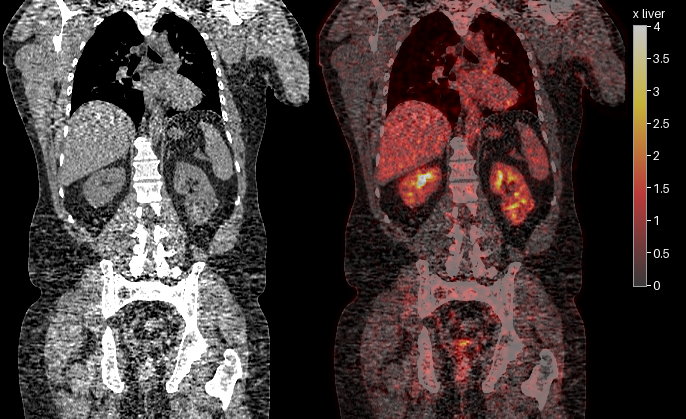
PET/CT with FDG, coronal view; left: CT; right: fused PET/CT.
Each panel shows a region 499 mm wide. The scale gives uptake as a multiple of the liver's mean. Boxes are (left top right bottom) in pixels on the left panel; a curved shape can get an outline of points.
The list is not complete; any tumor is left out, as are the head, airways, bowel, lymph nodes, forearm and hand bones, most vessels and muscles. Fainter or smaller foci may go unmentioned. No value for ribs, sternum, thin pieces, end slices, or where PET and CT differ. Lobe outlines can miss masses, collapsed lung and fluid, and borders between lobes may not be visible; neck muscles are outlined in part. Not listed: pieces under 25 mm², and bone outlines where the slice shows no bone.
The plane lies in the middle of the trunk.
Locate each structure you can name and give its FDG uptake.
| Structure | Location | Uptake |
|---|---|---|
| left adrenal gland | (166 151 171 159) | - |
| right adrenal gland | (121 154 125 160) | - |
| left kidney | (174 164 217 226) | mean uptake 1.6 times the liver's |
| right kidney | (82 168 125 208) | mean uptake 1.8 times the liver's |
| liver | (60 101 132 187) | here 1.1 times the whole liver's mean |
| left lower lobe | (193 107 221 116) and (168 111 177 118) | - |
| right lower lobe | (70 75 143 126) | mean uptake 0.3 times the liver's |
| right middle lobe | (102 73 115 77) | - |
| left upper lobe | (154 16 220 110) | mean uptake 0.3 times the liver's |
| right upper lobe | (74 13 142 80) | mean uptake 0.3 times the liver's |
| spleen | (200 123 232 179) | mean uptake 0.8 times the liver's |
| stomach | (168 129 182 140) | mean uptake 0.7 times the liver's |
| myocardium | (171 81 201 109) | mean uptake 1.0 times the liver's |
| left atrium | (143 72 178 97) | mean uptake 0.8 times the liver's |
| left ventricle | (173 88 189 100) | - |
| aorta | (149 107 162 146) and (155 40 169 52) | mean uptake 0.8 times the liver's |
| portal and splenic vein | (194 151 209 160) | - |
| pulmonary artery | (163 51 174 62) | mean uptake 0.9 times the liver's |
| right deep back muscles | (119 251 128 261) | - |
| right gluteus maximus | (49 287 79 383) and (62 397 85 418) | mean uptake 0.2 times the liver's |
| left gluteus medius | (200 268 243 346) | mean uptake 0.3 times the liver's |
| right gluteus medius | (82 264 102 315) | mean uptake 0.5 times the liver's |
| left gluteus minimus | (204 328 213 340) | - |
| left psoas | (162 190 182 247) | mean uptake 0.2 times the liver's |
| right psoas | (120 186 134 226) | mean uptake 0.2 times the liver's |
| left ilium, acetabulum and ischium | outline 197,261 203,262 203,267 196,278 195,324 196,330 199,331 199,336 203,340 204,349 199,358 190,363 189,373 179,382 177,389 169,393 166,390 166,382 172,376 183,331 185,330 185,319 180,314 185,278 | mean uptake 0.4 times the liver's |
| right hip bone | (101 327 123 392) | mean uptake 0.6 times the liver's |
| right ilium | (100 259 114 317) | mean uptake 0.5 times the liver's |
| sacrum | (115 274 184 310) | mean uptake 0.5 times the liver's |
| left femur | (205 349 241 409) | mean uptake 0.3 times the liver's |
| left humerus | (234 0 258 18) | mean uptake 0.2 times the liver's |
| left scapula | (212 0 242 25) | mean uptake 0.5 times the liver's |
| right scapula | outline 55,0 62,0 69,9 78,10 62,26 61,40 57,52 52,40 54,35 57,35 60,31 62,16 | mean uptake 0.3 times the liver's |
| vertebrae (parts of 11 levels) | (130 1 142 8) and outline 157,1 171,1 171,5 161,6 156,13 156,17 154,15 143,14 144,12 150,12 154,8 and (136 15 154 31) and (141 32 148 34) and (135 136 146 141) and (134 142 154 159) and (133 161 160 179) and (133 182 161 201) and (152 204 159 214) and (135 207 140 217) and (132 224 145 252) and (153 226 168 245) and outline 159,243 164,251 168,252 173,249 175,252 171,255 163,255 159,266 157,266 152,251 154,251 155,255 157,254 and (132 245 138 252) and (134 251 147 266) and (129 256 142 274) and (155 261 180 276) | mean uptake 0.7 times the liver's |
| right ribs | (127 12 135 18) and (94 18 102 25) and (80 41 84 47) and (73 59 76 65) and (68 73 72 80) and (68 86 71 94) and (66 104 69 113) and (65 126 67 134) and (60 154 62 165) and (60 188 62 197) and (68 215 73 222) | - |
| left ribs | (170 4 187 18) and (200 32 207 37) and (211 53 215 58) and (216 69 219 75) and (218 81 222 88) and (219 95 224 103) and (222 111 226 121) and (226 132 231 141) and (235 161 238 170) and (235 196 238 203) | - |
On PET there is increased uptake at (179 170 186 189), (190 202 201 208) and (191 171 199 182), in or next to the left kidney (brightest of these: peak over 4 x liver, where the scale ends). On PET there is increased uptake at (91 192 95 195) and (94 171 117 188), in or next to the right kidney (highest among them: peak over 4 x liver, where the scale ends).
Further areas of uptake in the abdomen or pelvis: (144 341 150 345); peak uptake 2.5 times the liver's mean.